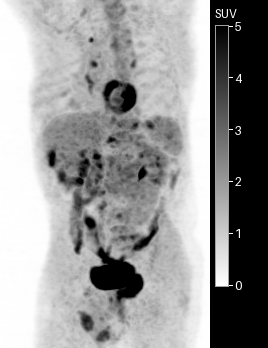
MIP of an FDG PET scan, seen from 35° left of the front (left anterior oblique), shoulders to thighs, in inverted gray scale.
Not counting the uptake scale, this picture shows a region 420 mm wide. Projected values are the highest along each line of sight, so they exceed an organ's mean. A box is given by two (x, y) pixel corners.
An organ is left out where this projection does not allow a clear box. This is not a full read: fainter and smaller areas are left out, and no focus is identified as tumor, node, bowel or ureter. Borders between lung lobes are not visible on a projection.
[{"structure": "heart", "location": "(76, 73)-(136, 119)", "uptake": "peak above the display maximum of SUV 5"}, {"structure": "liver", "location": "(39, 112)-(122, 186)", "uptake": "around SUV 2.4 as projected"}, {"structure": "spleen", "location": "(142, 115)-(183, 161)", "uptake": "around SUV 2.2 as projected"}, {"structure": "left kidney", "location": "(133, 143)-(171, 195)", "uptake": "peak above the display maximum of SUV 5"}, {"structure": "right kidney", "location": "(75, 152)-(109, 201)", "uptake": "peak above the display maximum of SUV 5"}, {"structure": "bladder", "location": "(88, 251)-(137, 300)", "uptake": "peak above the display maximum of SUV 5"}]
A focus of increased uptake lies over the pancreas, at (93, 153)-(100, 160); peak above the display maximum of SUV 5. Focal uptake in the lower chest or upper abdomen, left of the midline, at (146, 124)-(153, 128): SUV up to 4.7 here. There is a focus of increased uptake over the upper lobe of the right lung (SUV up to 4.6 here), at (88, 37)-(93, 42). Focal uptake in the chest, right of the midline, at (89, 59)-(98, 68): SUV up to 4.6 here. There is a focus of increased uptake in the right lung field, in or next to the middle lobe of the right lung (SUV up to 4.1 here), at (84, 74)-(95, 91). A focus of increased uptake lies in the left lung field, in or next to the upper lobe of the left lung, at (129, 60)-(135, 68); SUV up to 3.7 here.
Further increased uptake at (132, 227)-(157, 251), (84, 217)-(96, 230), (72, 176)-(84, 185) and (74, 239)-(82, 252) (highest among them: peak above the display maximum of SUV 5) lies outside the named organs, though on this projection it may overlap them. There is also increased uptake at (116, 259)-(144, 302) and (48, 150)-(56, 167) on this projection (highest among them: peak above the display maximum of SUV 5).